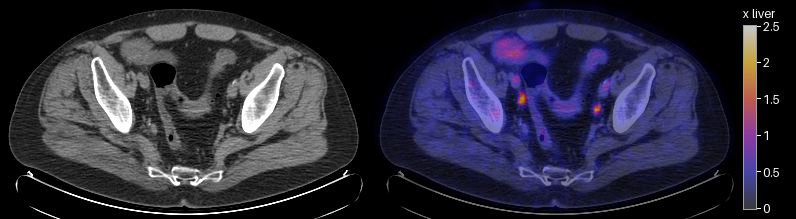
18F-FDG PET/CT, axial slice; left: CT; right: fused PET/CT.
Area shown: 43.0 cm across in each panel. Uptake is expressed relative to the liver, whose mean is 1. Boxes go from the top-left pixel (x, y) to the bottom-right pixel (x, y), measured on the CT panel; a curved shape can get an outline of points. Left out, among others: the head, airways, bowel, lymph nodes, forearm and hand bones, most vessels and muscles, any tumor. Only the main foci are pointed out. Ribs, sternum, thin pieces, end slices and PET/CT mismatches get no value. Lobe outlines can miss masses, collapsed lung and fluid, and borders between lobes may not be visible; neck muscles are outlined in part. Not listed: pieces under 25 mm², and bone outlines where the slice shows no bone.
The slice passes through the pelvis.
On this slice:
- Left external iliac artery: (232, 80) to (237, 85)
- Right external iliac artery: (137, 73) to (142, 78)
- Left external iliac vein: (227, 84) to (236, 97)
- Right external iliac vein: (140, 77) to (149, 88)
- Left gluteus maximus: (223, 129) to (324, 186); mean uptake 0.2 times the liver's
- Right gluteus maximus: (43, 118) to (147, 185); mean uptake 0.3 times the liver's
- Left gluteus medius: outline (309, 69) (315, 70) (321, 80) (318, 128) (260, 141) (260, 136) (270, 126) (298, 105) (306, 85) (305, 74); mean uptake 0.3 times the liver's
- Right gluteus medius: (45, 62) to (86, 122); mean uptake 0.4 times the liver's
- Left gluteus minimus: outline (293, 68) (303, 72) (297, 95) (291, 106) (276, 121) (266, 124) (283, 96) (288, 72); mean uptake 0.3 times the liver's
- Right gluteus minimus: outline (80, 59) (87, 63) (91, 90) (109, 123) (91, 112) (81, 94) (77, 78) (77, 62); mean uptake 0.4 times the liver's
- Left iliopsoas: outline (280, 49) (286, 52) (284, 59) (273, 64) (260, 82) (243, 93) (238, 87) (242, 74); mean uptake 0.3 times the liver's
- Right iliopsoas: outline (93, 47) (103, 49) (125, 72) (134, 77) (135, 85) (129, 95) (120, 91) (104, 64) (92, 51); mean uptake 0.4 times the liver's
- Left ilium: (241, 64) to (284, 132); mean uptake 0.4 times the liver's
- Right ilium: (91, 57) to (131, 132); mean uptake 0.6 times the liver's
- Sacrum: (148, 167) to (221, 185)